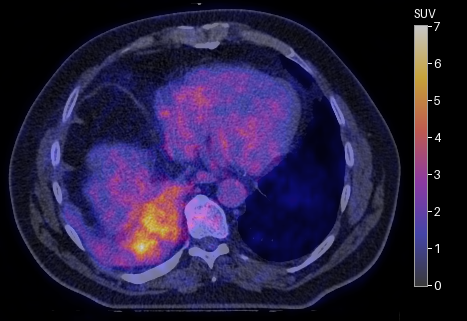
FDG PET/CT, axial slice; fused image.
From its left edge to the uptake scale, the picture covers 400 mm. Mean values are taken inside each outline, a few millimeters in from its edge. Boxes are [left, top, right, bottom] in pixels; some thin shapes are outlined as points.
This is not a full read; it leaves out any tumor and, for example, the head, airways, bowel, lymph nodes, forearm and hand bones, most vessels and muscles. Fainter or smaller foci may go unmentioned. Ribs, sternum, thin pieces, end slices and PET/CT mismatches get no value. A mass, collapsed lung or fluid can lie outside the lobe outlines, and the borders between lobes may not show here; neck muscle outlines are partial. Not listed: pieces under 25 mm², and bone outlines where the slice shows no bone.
Level of the lung bases and upper abdomen.
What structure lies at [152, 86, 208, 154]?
Right atrium, mean SUV 2.3.
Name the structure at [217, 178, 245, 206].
Aorta, mean SUV 2.0.
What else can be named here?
Sternum: [195, 30, 217, 48]
Left ventricle: [218, 86, 291, 159]; mean SUV 2.3
IVC: [169, 147, 194, 160]
Lower lobe of the left lung: [238, 143, 344, 260]
Heart muscle: outline 266,78 279,78 294,87 300,100 300,119 282,153 267,165 246,169 238,165 237,160 257,157 277,139 288,123 292,114 292,98 288,90 271,85 255,92 240,111 222,124 217,136 211,123 241,90; mean SUV 1.7
Right ribs: [63, 87, 77, 119] and [51, 141, 59, 165] and [52, 181, 60, 202] and [64, 224, 82, 248] and outline 186,240 188,244 181,252 180,259 167,273 139,283 121,277 123,274 143,274 165,263
Right paraspinal muscles: [164, 258, 207, 286]; mean SUV 0.7
Vertebra: [184, 195, 228, 237] and outline 224,246 227,246 227,253 218,254 214,258 211,268 202,257 189,253 189,249 213,252; mean SUV 2.0
Left atrium: [212, 138, 234, 160]
Liver: [83, 141, 151, 234]
Left ribs: [288, 49, 310, 69] and [331, 97, 344, 122] and [345, 141, 353, 165] and [341, 184, 350, 209] and [289, 235, 334, 271] and [241, 255, 250, 261]
Left paraspinal muscles: [217, 257, 260, 282]; mean SUV 0.6
Right ventricle: [181, 66, 268, 123]; mean SUV 2.2
Upper lobe of the left lung: [303, 100, 342, 146] and [285, 60, 308, 82]; mean SUV 0.3
Focal uptake in the lower chest or upper abdomen, right of the midline, at [129, 203, 177, 257]: SUV up to 6.9 here. A focus of increased uptake lies in the lower chest or upper abdomen, right of the midline, at [157, 195, 164, 202]; SUV up to 4.7 here.